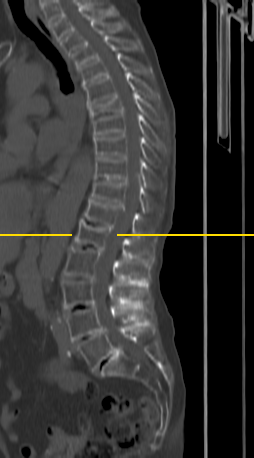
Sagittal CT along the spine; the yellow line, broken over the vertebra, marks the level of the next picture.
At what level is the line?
The line crosses the L1 vertebral body.
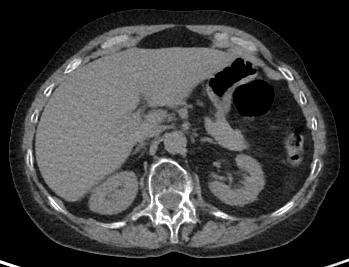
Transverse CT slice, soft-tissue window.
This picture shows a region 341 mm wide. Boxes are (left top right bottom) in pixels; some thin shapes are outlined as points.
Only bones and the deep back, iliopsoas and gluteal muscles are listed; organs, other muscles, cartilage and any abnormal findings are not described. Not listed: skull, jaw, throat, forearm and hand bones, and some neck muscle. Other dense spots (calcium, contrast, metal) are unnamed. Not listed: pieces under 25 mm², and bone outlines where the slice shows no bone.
Part of T12: (158 211 185 242). L1 at (134 159 197 224). The left paraspinal muscles are at (181 218 247 245). Right paraspinal muscles: (92 224 166 246). Right ribs: (65 62 77 72) and (44 85 52 95) and (31 110 37 121) and (27 150 31 167) and (49 197 62 211) and (103 222 124 227). Left ribs: (281 69 292 79) and (299 93 306 103) and (312 119 316 129) and (311 159 320 177) and (273 203 292 215) and (213 213 232 219).